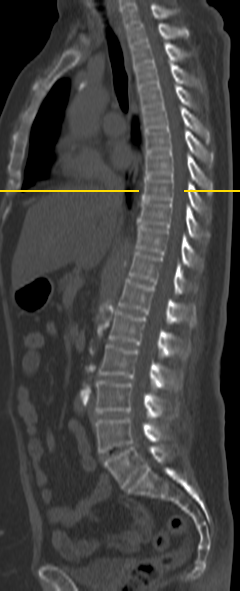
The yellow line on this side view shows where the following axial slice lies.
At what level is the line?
The line runs through the body of T9.
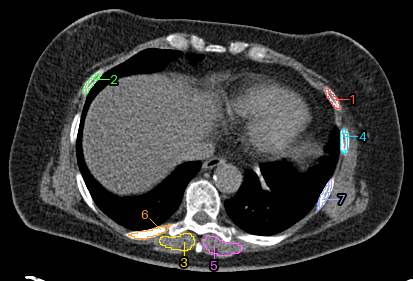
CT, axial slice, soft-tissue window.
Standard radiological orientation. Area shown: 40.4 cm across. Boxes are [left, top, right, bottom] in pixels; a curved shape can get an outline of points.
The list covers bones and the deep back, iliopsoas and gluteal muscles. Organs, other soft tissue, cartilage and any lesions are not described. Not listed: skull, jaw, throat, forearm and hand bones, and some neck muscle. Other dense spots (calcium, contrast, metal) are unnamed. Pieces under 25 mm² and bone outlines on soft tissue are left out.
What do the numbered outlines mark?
1: left rib 6
2: right rib 6
3: right paraspinal muscles
4: left rib 7
5: left paraspinal muscles
6: right rib 9
7: left rib 8
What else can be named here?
Part of T8: [197, 243, 201, 250]
T9: [169, 180, 230, 241]
Left rib 9: outline 228,228 233,228 238,233 248,234 249,236 282,238 273,244 259,244 239,238 232,234
Right rib 7: [71, 116, 79, 142]
Right rib 8: [77, 176, 96, 212]